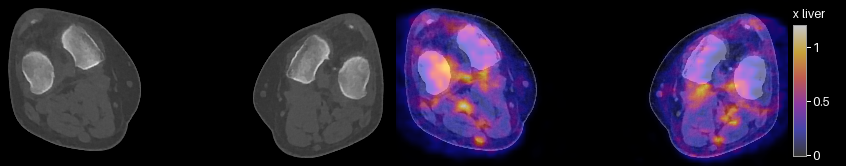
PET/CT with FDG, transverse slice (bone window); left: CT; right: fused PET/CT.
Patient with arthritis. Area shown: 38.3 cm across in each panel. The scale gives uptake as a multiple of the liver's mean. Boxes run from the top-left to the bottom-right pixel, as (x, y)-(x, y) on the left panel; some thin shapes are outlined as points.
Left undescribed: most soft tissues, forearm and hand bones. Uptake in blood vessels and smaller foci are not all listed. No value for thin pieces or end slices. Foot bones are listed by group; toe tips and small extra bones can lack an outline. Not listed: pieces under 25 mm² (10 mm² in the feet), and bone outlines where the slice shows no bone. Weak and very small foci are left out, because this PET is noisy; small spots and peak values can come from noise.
Level of the knees.
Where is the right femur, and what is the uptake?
At (61, 25)-(103, 69) and (22, 51)-(53, 93); mean uptake 0.4 times the liver's.
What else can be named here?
Left femur: (286, 34)-(330, 82) and (337, 56)-(370, 98); mean uptake 0.3 times the liver's